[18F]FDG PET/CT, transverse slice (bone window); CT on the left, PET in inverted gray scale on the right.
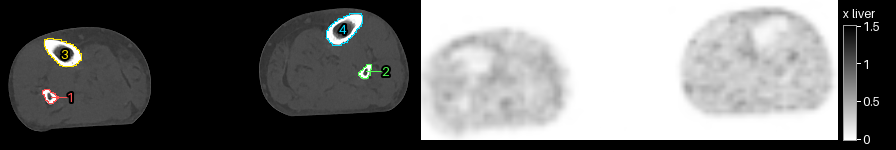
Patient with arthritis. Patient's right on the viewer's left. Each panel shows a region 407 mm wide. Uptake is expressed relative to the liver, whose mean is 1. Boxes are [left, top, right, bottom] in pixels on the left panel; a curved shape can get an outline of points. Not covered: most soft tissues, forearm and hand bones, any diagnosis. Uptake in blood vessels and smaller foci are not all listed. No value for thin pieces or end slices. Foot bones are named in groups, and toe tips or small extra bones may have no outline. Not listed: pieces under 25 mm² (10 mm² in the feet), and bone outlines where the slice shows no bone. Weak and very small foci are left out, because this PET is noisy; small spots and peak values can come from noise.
Lower legs.
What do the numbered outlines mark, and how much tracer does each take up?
1: right fibula
2: left fibula
3: right tibia, about 0.2 x liver
4: left tibia, about 0.1 x liver